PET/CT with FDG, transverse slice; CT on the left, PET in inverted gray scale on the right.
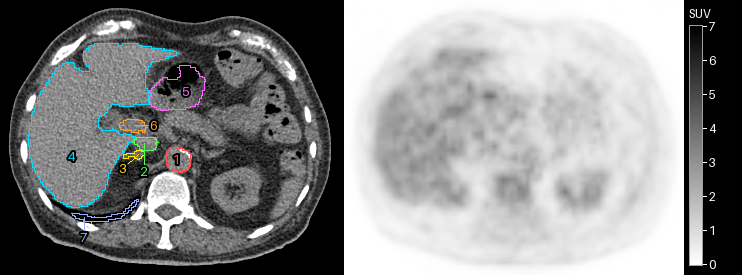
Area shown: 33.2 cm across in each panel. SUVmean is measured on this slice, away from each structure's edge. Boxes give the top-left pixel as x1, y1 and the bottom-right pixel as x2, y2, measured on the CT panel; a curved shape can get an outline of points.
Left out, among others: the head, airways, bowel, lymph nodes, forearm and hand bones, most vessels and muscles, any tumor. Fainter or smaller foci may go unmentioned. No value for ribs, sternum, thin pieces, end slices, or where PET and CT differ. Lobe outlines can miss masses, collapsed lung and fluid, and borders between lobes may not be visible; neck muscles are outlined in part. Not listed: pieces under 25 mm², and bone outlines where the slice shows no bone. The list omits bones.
Lower chest and upper abdomen.
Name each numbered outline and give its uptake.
1: aorta, SUVmean about 2.1
2: inferior vena cava, SUVmean about 2.2
3: right adrenal gland
4: liver, SUVmean about 2.3
5: stomach, SUVmean about 1.6
6: portal and splenic vein, SUVmean about 2.2
7: right lower lobe
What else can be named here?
Left adrenal gland: x1=202 y1=150 x2=221 y2=158
Left kidney: x1=211 y1=167 x2=261 y2=212; SUVmean about 2.2
Pancreas: x1=163 y1=110 x2=225 y2=146; SUVmean about 1.5
Spleen: x1=271 y1=179 x2=301 y2=216
Left deep back muscles: x1=171 y1=224 x2=238 y2=252; SUVmean about 1.0
Right deep back muscles: x1=102 y1=222 x2=159 y2=244; SUVmean about 1.0